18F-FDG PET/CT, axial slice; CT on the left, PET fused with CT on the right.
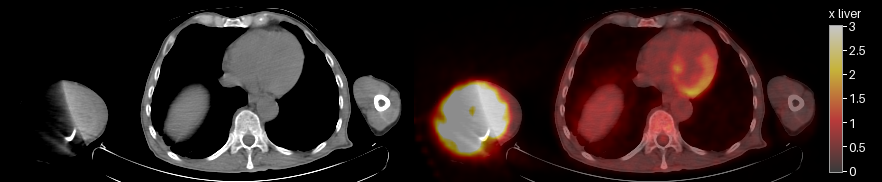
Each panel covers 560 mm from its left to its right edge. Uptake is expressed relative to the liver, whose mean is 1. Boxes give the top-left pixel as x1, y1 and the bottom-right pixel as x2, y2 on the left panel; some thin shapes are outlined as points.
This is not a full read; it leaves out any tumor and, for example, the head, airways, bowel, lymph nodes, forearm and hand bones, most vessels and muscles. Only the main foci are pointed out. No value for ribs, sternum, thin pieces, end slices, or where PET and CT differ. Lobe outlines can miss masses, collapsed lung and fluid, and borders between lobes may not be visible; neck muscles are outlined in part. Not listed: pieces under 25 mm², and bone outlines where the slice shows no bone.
Level of the lung bases and upper abdomen.
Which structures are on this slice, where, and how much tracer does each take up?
| Structure | Location | Uptake |
|---|---|---|
| liver | x1=169 y1=89 x2=204 y2=135 | - |
| left lower lobe | x1=265 y1=51 x2=338 y2=149 | mean uptake 0.2 times the liver's |
| right lower lobe | x1=151 y1=69 x2=247 y2=157 | mean uptake 0.4 times the liver's |
| right middle lobe | x1=158 y1=24 x2=245 y2=81 | mean uptake 0.2 times the liver's |
| left upper lobe | outline 283,22 290,23 300,29 305,38 318,50 306,58 302,42 292,31 283,26 | - |
| myocardium | outline 281,33 289,33 298,40 304,51 305,60 302,74 296,85 287,93 276,95 270,90 283,89 297,73 300,53 295,43 283,37 274,45 262,70 260,82 256,70 269,43 | peak uptake 2.1 times the liver's mean |
| right atrium | x1=225 y1=58 x2=253 y2=82 | mean uptake 0.6 times the liver's |
| left ventricle | x1=261 y1=38 x2=299 y2=89 | mean uptake 0.9 times the liver's |
| right ventricle | x1=233 y1=30 x2=280 y2=72 | mean uptake 0.6 times the liver's |
| aorta | x1=257 y1=99 x2=279 y2=121 | mean uptake 0.6 times the liver's |
| inferior vena cava | x1=222 y1=74 x2=237 y2=86 | - |
| left deep back muscles | x1=253 y1=152 x2=294 y2=166 | mean uptake 0.4 times the liver's |
| right deep back muscles | x1=210 y1=152 x2=246 y2=169 | mean uptake 0.4 times the liver's |
| left humerus | x1=374 y1=94 x2=389 y2=111 | mean uptake 0.2 times the liver's |
| sternum | x1=223 y1=19 x2=245 y2=26 | - |
| vertebrae (parts of two levels) | x1=231 y1=111 x2=267 y2=153 and x1=247 y1=155 x2=252 y2=168 | mean uptake 1.0 times the liver's |
| right ribs | x1=155 y1=68 x2=159 y2=80 and x1=149 y1=87 x2=153 y2=96 and x1=146 y1=105 x2=149 y2=115 and x1=149 y1=126 x2=155 y2=137 and outline 231,134 233,137 231,145 216,157 207,159 224,146 and x1=168 y1=152 x2=179 y2=160 | - |
| left ribs | x1=306 y1=33 x2=314 y2=43 and x1=326 y1=55 x2=333 y2=66 and x1=336 y1=76 x2=342 y2=87 and x1=339 y1=96 x2=342 y2=108 and x1=336 y1=119 x2=341 y2=131 and x1=264 y1=134 x2=269 y2=142 and x1=313 y1=142 x2=325 y2=152 and x1=275 y1=146 x2=291 y2=154 | - |
Increased uptake at the level of the lower chest or upper abdomen, 26 cm right of the midline covers x1=19 y1=81 x2=95 y2=156 (peak above 3 times the liver's mean, the top of the scale).